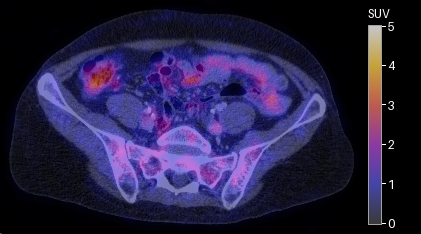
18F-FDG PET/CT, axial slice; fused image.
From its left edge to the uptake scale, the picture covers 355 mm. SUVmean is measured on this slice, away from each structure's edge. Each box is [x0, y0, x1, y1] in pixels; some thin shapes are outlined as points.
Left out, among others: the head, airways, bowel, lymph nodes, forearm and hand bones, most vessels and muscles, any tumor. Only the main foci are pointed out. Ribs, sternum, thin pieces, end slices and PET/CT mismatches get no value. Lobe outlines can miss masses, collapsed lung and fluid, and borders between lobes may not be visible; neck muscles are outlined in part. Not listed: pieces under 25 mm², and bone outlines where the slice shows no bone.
Pelvis.
[{"structure": "left iliac artery", "location": "[214, 103, 226, 111]"}, {"structure": "right iliac artery", "location": "[144, 106, 152, 113]"}, {"structure": "left iliac vein", "location": "[207, 122, 221, 134]"}, {"structure": "right iliac vein", "location": "[141, 117, 153, 128]"}, {"structure": "left deep back muscles", "location": "[181, 192, 215, 207]"}, {"structure": "right deep back muscles", "location": "[141, 183, 170, 202]", "uptake": "SUVmean 0.6"}, {"structure": "right gluteus maximus", "location": "[87, 165, 115, 191]"}, {"structure": "left gluteus medius", "location": "outline 313,122 317,122 317,128 309,141 279,162 258,184 251,185 254,172 268,149", "uptake": "SUVmean 0.6"}, {"structure": "right gluteus medius", "location": "outline 44,100 95,138 109,160 109,174 100,170 81,148 51,124 40,104", "uptake": "SUVmean 0.8"}, {"structure": "left psoas", "location": "[219, 103, 252, 131]", "uptake": "SUVmean 0.8"}, {"structure": "left iliacus", "location": "outline 302,103 300,116 280,133 263,141 241,145 242,138 251,132 270,128 292,114", "uptake": "SUVmean 0.8"}, {"structure": "right psoas", "location": "[108, 94, 143, 125]", "uptake": "SUVmean 0.8"}, {"structure": "right iliacus", "location": "outline 67,92 87,111 104,115 118,123 124,134 105,130 85,119 68,104 65,97", "uptake": "SUVmean 0.8"}, {"structure": "left ilium", "location": "outline 314,94 320,95 324,102 323,114 293,128 265,148 253,166 241,198 233,207 225,207 222,191 237,167 239,152 269,142 286,131 298,121", "uptake": "SUVmean 1.2"}, {"structure": "right ilium", "location": "outline 45,74 52,75 64,101 80,117 108,134 123,138 127,161 135,172 138,186 132,202 127,201 117,188 102,140 75,116 39,93 37,83", "uptake": "SUVmean 1.2"}, {"structure": "sacrum", "location": "[127, 142, 236, 194]", "uptake": "SUVmean 1.5"}, {"structure": "vertebra", "location": "[157, 126, 209, 151]", "uptake": "SUVmean 1.4"}]